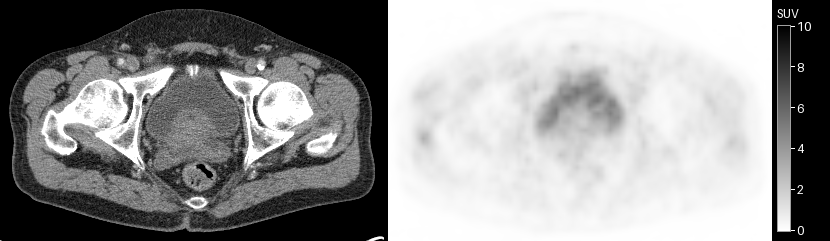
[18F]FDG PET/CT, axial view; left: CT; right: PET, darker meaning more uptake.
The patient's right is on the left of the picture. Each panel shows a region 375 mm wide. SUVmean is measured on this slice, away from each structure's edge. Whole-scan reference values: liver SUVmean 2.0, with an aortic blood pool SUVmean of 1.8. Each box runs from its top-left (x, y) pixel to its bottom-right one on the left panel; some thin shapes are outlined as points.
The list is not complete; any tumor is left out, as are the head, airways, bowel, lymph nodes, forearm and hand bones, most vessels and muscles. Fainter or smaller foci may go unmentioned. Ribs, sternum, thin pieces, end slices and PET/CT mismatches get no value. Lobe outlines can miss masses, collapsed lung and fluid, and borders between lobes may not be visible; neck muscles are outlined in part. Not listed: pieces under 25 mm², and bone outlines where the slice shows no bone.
Pelvic level.
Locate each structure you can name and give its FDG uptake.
The bladder is at (147, 70) to (238, 156), SUV up to 5.4 here. Left femoral artery at (258, 58) to (265, 68). Right femoral artery at (117, 58) to (125, 65). Left femoral vein at (244, 58) to (257, 73). The right femoral vein is at (126, 57) to (139, 70). The left gluteus maximus is at outline (350, 149) (356, 152) (359, 162) (353, 176) (342, 184) (294, 188) (240, 210) (229, 213) (218, 210) (235, 189) (246, 183) (286, 169) (325, 165), mean SUV 0.7. Right gluteus maximus, outline (33, 151) (42, 152) (70, 169) (117, 175) (154, 186) (166, 195) (169, 208) (165, 211) (144, 210) (89, 191) (44, 184) (30, 164), mean SUV 0.7. Left iliopsoas muscle, (270, 58) to (302, 79), mean SUV 0.8. Right iliopsoas muscle (84, 57) to (112, 74): mean SUV 0.8. Left pelvic bone around the acetabulum outline (221, 71) (237, 77) (266, 80) (262, 90) (252, 97) (252, 113) (261, 125) (262, 118) (269, 125) (291, 132) (285, 142) (248, 165) (244, 164) (249, 147) (244, 103) (224, 84): mean SUV 1.1. Right pelvic bone around the acetabulum outline (164, 68) (172, 68) (168, 81) (156, 93) (143, 98) (137, 126) (137, 151) (142, 161) (137, 164) (96, 136) (96, 132) (121, 120) (125, 123) (132, 113) (133, 95) (121, 85) (120, 78) (142, 77): mean SUV 1.2. Coccyx or lowest sacrum: (186, 197) to (206, 208). The left femur is at (258, 81) to (312, 130) and (307, 128) to (335, 153), mean SUV 0.4. Right femur (41, 79) to (127, 153): mean SUV 0.6.
Increased uptake in or close to the bladder lies at (155, 81) to (231, 126); SUV up to 5.4 here.